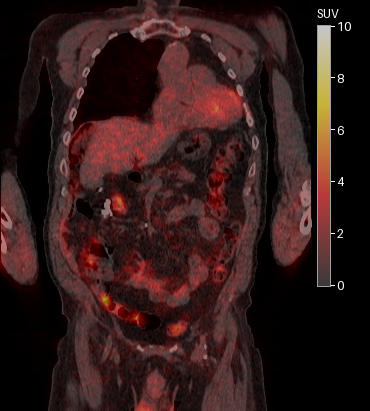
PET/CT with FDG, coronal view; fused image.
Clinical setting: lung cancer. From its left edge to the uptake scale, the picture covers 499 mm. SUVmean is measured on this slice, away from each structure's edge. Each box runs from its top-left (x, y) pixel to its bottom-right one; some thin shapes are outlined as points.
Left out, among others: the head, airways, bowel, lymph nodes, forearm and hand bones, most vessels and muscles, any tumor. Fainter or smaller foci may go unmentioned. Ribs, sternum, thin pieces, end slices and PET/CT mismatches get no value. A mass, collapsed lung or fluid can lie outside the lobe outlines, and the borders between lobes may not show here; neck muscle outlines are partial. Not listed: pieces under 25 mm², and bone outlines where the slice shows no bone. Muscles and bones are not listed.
The plane lies in the middle of the trunk.
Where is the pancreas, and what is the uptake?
At (174, 167) to (194, 181) and outline (157, 171) (160, 173) (160, 175) (152, 178) (152, 187) (148, 187) (147, 189) (143, 190) (136, 189) (145, 178) (150, 178) and (163, 171) to (171, 177); SUVmean about 1.1.
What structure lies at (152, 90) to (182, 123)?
Right atrium, SUVmean about 1.7.
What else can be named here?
Right femoral artery: (103, 340) to (111, 356)
Left external iliac or femoral artery: (200, 334) to (205, 354)
Myocardium: (211, 92) to (239, 117); SUVmean about 3.1
Right lower lobe: (74, 99) to (111, 128); SUVmean about 0.4
Aorta: (158, 43) to (191, 102); SUVmean about 1.4
Liver: (80, 118) to (179, 187); SUVmean about 2.0
Left femoral vein: (194, 345) to (199, 356)
Stomach: (177, 131) to (211, 159); SUVmean about 0.7
Pulmonary artery: (188, 66) to (206, 80); SUVmean about 1.4
Right middle lobe: (82, 84) to (154, 115); SUVmean about 0.5
Right upper lobe: (87, 34) to (162, 89); SUVmean about 0.5
Portal and splenic vein: (153, 178) to (162, 189) and (173, 182) to (182, 187) and (136, 154) to (140, 159); SUVmean about 0.7
Right ventricle: (169, 73) to (238, 127); SUVmean about 1.9
There is also increased uptake at (101, 295) to (109, 307), (116, 197) to (121, 209), (132, 313) to (139, 320), (172, 327) to (181, 331) and (87, 257) to (92, 264) (highest among them: peak SUV 7.2 in this picture), outside the named organs.